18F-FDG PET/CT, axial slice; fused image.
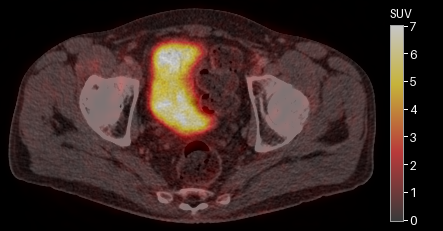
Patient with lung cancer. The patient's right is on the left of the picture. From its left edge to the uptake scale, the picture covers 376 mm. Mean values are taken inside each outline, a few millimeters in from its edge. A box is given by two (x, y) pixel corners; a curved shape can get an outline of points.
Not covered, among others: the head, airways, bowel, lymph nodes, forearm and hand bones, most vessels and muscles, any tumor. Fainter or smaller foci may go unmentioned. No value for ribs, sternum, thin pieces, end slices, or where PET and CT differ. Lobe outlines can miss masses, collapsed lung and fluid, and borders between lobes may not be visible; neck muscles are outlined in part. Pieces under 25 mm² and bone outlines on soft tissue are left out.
Pelvis.
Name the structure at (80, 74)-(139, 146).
Right ilium and acetabulum, SUVmean 0.5.
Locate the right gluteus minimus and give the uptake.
Outline (63, 76) (70, 84) (76, 107) (98, 137) (77, 129) (60, 112) (57, 94); SUVmean 0.4.
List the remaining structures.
Right gluteus medius: (20, 73)-(64, 144); SUVmean 0.4
Right external iliac or femoral artery: (125, 56)-(133, 64)
Right external iliac or femoral vein: (131, 62)-(141, 77)
Left external iliac or femoral vein: (249, 64)-(261, 75)
Left gluteus minimus: outline (334, 82) (339, 87) (336, 117) (318, 140) (297, 147) (297, 142) (316, 123) (329, 85); SUVmean 0.3
Left iliopsoas: (268, 51)-(313, 78); SUVmean 0.5
Right gluteus maximus: outline (29, 141) (78, 151) (122, 168) (135, 176) (155, 200) (145, 206) (116, 190) (40, 172) (32, 166); SUVmean 0.3
Right iliopsoas: (77, 44)-(127, 75); SUVmean 0.6
Left femur: (267, 87)-(310, 128); SUVmean 0.4
Sacrum: (157, 188)-(211, 214) and (216, 195)-(228, 203); SUVmean 0.8
Left gluteus medius: (320, 96)-(359, 152); SUVmean 0.4
Left gluteus maximus: (237, 150)-(356, 204); SUVmean 0.3
Left external iliac or femoral artery: (259, 58)-(268, 66)
Urinary bladder: (150, 73)-(205, 130) and (162, 40)-(193, 58); peak above SUV 7, the top of the scale
Left ilium and acetabulum: (246, 74)-(302, 152); SUVmean 0.5
Increased uptake in or close to the urinary bladder lies at (152, 44)-(207, 131); peak above SUV 7, the top of the scale.